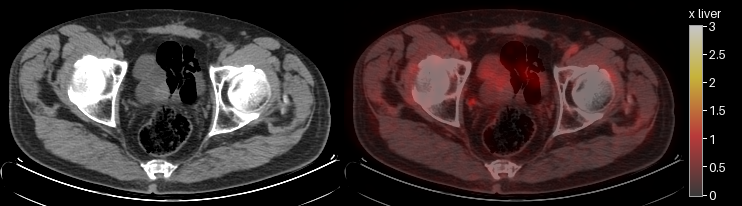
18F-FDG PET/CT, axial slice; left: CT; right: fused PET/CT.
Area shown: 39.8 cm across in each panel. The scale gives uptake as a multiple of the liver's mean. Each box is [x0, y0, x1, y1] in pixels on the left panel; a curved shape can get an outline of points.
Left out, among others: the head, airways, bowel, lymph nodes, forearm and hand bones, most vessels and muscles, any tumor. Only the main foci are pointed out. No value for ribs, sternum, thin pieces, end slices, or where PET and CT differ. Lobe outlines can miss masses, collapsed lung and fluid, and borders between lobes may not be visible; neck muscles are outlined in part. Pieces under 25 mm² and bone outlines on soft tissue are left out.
Pelvis.
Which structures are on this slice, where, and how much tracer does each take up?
Left external iliac or femoral artery: [226, 45, 234, 53]. Right external iliac or femoral artery at [107, 38, 115, 46]. The left external iliac or femoral vein is at [218, 51, 226, 61]. Right external iliac or femoral vein: [115, 46, 123, 57]. The left gluteus maximus is at [178, 134, 296, 181], about 0.2 x liver. Right gluteus maximus [36, 116, 137, 178]: about 0.3 x liver. The left gluteus medius is at [272, 118, 293, 132]. The right gluteus medius is at [20, 59, 52, 113], about 0.4 x liver. Left gluteus minimus: [266, 84, 288, 116]. The right gluteus minimus is at outline 52,52 56,56 55,77 65,88 75,109 66,106 47,81 46,61, about 0.4 x liver. The left iliopsoas muscle is at [226, 44, 268, 65], about 0.4 x liver. Right iliopsoas muscle [69, 32, 111, 57]: about 0.4 x liver. The left pelvic bone around the acetabulum is at [209, 66, 258, 135], about 0.2 x liver. Right iliac bone and acetabulum, [70, 55, 125, 126], about 0.3 x liver. Coccyx or lowest sacrum, [142, 160, 176, 178], about 0.3 x liver. Left femur [228, 70, 269, 112]: about 0.1 x liver. The right femur is at [72, 67, 105, 96].